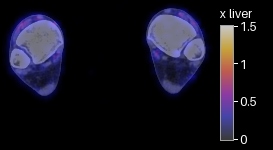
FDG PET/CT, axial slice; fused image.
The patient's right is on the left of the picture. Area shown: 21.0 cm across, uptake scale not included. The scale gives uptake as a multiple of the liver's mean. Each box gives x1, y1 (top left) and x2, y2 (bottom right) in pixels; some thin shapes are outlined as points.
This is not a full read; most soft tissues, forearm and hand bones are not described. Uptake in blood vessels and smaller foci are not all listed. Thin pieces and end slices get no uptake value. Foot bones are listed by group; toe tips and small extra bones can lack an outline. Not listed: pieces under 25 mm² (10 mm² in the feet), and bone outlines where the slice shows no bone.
The slice passes through the ankles or feet.
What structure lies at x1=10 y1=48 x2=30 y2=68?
Right fibula, about 0.1 x liver.
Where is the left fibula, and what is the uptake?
At x1=183 y1=38 x2=204 y2=60; about 0.1 x liver.
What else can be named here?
Right tibia: x1=16 y1=20 x2=62 y2=63; about 0.1 x liver
Left tibia: x1=148 y1=14 x2=195 y2=56; about 0.1 x liver